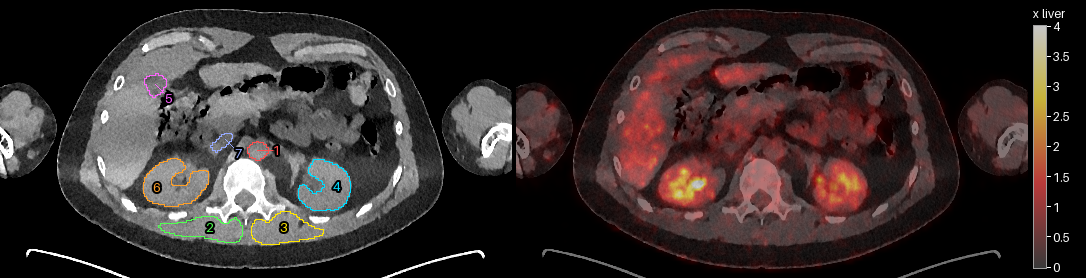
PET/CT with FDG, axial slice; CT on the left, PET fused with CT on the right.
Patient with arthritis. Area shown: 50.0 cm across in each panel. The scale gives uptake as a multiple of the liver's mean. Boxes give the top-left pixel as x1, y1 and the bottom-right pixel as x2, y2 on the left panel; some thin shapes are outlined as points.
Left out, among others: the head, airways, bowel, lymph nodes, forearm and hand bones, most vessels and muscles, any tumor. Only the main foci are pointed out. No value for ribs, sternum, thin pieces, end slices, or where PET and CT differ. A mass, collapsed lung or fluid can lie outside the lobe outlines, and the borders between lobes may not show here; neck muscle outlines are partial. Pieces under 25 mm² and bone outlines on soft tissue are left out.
Abdominal level.
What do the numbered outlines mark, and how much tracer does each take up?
1: aorta, mean uptake 0.6 times the liver's
2: right deep back muscles, mean uptake 0.2 times the liver's
3: left deep back muscles, mean uptake 0.2 times the liver's
4: left kidney, mean uptake 1.6 times the liver's
5: gallbladder, mean uptake 0.5 times the liver's
6: right kidney, mean uptake 1.7 times the liver's
7: inferior vena cava
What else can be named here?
Liver: x1=103 y1=47 x2=198 y2=187 and x1=199 y1=62 x2=269 y2=86; mean uptake on this slice 1.0 times the whole liver's mean
Pancreas: x1=212 y1=98 x2=269 y2=132; mean uptake 0.6 times the liver's
Stomach: x1=213 y1=64 x2=327 y2=103; mean uptake 0.2 times the liver's
Left psoas: x1=269 y1=177 x2=274 y2=193
Right psoas: x1=214 y1=183 x2=220 y2=198
Left humerus: x1=482 y1=122 x2=511 y2=157; mean uptake 0.2 times the liver's
Right humerus: x1=0 y1=127 x2=13 y2=158; mean uptake 0.2 times the liver's
Vertebra: outline 238,159 258,165 263,176 264,200 283,207 273,210 269,218 261,212 247,212 246,226 244,211 256,201 248,189 241,189 232,197 241,210 229,213 225,221 218,213 206,212 207,208 221,207 226,203 224,177 227,168; mean uptake 0.6 times the liver's
Right ribs: x1=114 y1=76 x2=123 y2=90 and x1=101 y1=109 x2=106 y2=122 and x1=97 y1=156 x2=103 y2=175 and x1=121 y1=199 x2=136 y2=212 and x1=169 y1=212 x2=186 y2=219
Left ribs: x1=386 y1=79 x2=394 y2=95 and x1=397 y1=122 x2=400 y2=133 and x1=394 y1=166 x2=400 y2=184 and x1=357 y1=203 x2=371 y2=216 and x1=309 y1=217 x2=328 y2=222
Increased uptake in or close to the left kidney lies at x1=301 y1=177 x2=305 y2=183 and x1=322 y1=173 x2=342 y2=190; brightest of these: peak uptake 2.8 times the liver's mean. Increased uptake in or close to the right kidney lies at x1=153 y1=168 x2=190 y2=200; peak over 4 x liver, where the scale ends.